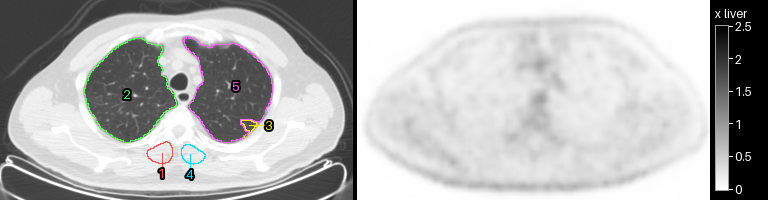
18F-FDG PET/CT, axial slice (lung window); left: CT; right: PET, darker meaning more uptake.
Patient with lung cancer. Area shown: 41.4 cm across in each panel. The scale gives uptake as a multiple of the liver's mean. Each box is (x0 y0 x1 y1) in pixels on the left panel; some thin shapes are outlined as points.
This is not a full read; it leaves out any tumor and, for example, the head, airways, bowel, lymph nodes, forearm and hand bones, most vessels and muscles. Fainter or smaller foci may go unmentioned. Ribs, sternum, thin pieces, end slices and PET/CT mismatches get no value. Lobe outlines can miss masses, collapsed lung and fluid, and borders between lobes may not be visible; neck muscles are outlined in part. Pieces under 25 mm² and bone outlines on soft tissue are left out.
Chest.
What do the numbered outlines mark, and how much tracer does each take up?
1: right deep back muscles, mean uptake 0.4 times the liver's
2: right upper lobe, mean uptake 0.2 times the liver's
3: left lower lobe
4: left deep back muscles, mean uptake 0.4 times the liver's
5: left upper lobe, mean uptake 0.2 times the liver's
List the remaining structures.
Left scapula: outline 290,121 301,122 303,126 290,128 284,138 265,153 263,162 267,166 266,169 258,169 255,161 249,158 226,160 221,158 230,155 249,156 263,152 283,136
Right scapula: outline 62,125 68,127 72,138 78,145 102,156 125,157 130,162 123,159 109,161 100,170 96,170 98,160 95,156 77,146 66,132 53,132 53,127
Sternum: (159 23 207 38)
Vertebrae (parts of two levels): (166 105 192 125) and (150 125 175 145) and (179 129 203 149); mean uptake 0.6 times the liver's
Right ribs: (109 35 130 49) and (76 75 84 89) and (80 106 99 135) and outline 164,120 165,123 162,129 148,142 126,148 121,147 123,145 130,145 146,137
Left ribs: (237 37 256 53) and (273 78 280 105) and outline 197,131 211,141 224,145 239,144 252,138 254,140 237,151 222,151 206,146